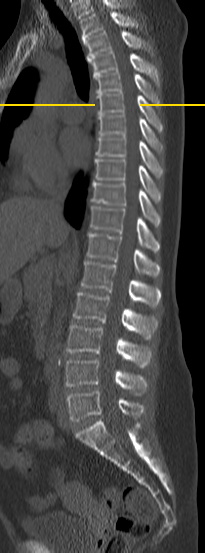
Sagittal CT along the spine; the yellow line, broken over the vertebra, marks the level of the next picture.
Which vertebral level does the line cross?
The line runs through the body of T6.
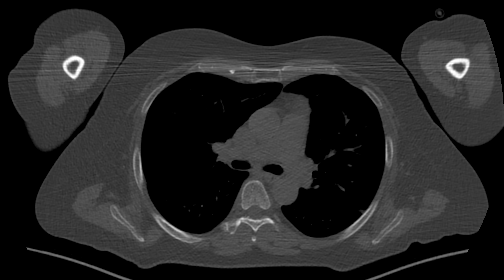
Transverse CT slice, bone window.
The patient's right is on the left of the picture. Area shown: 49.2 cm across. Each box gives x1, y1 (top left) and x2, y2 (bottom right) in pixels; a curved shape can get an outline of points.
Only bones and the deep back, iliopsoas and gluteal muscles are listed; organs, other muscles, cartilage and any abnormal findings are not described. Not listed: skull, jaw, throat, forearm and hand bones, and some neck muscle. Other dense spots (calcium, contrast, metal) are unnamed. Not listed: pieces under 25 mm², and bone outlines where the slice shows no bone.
Labeled structures:
T6 vertebra: x1=241 y1=181 x2=269 y2=209 and x1=227 y1=218 x2=274 y2=234
Left 4th rib: x1=363 y1=87 x2=380 y2=106
Left 5th rib: x1=386 y1=136 x2=392 y2=166
Left 6th rib: outline 377,201 374,211 366,219 365,223 348,237 338,240 346,234 346,230 350,225 356,222 373,202
Right 3rd rib: x1=198 y1=64 x2=203 y2=71
Right 4th rib: x1=143 y1=84 x2=165 y2=112
Right 5th rib: x1=133 y1=147 x2=142 y2=189
Right 6th rib: outline 153,213 186,235 203,238 191,243 175,238 161,228 153,217 and x1=222 y1=222 x2=228 y2=230
Sternum: x1=250 y1=68 x2=282 y2=81
Left humerus: x1=445 y1=57 x2=470 y2=79
Right humerus: x1=62 y1=54 x2=84 y2=79
Left scapula: x1=372 y1=212 x2=402 y2=243
Right scapula: x1=110 y1=206 x2=143 y2=240
Left deep back muscles: x1=260 y1=227 x2=291 y2=248
Right deep back muscles: x1=220 y1=225 x2=249 y2=246